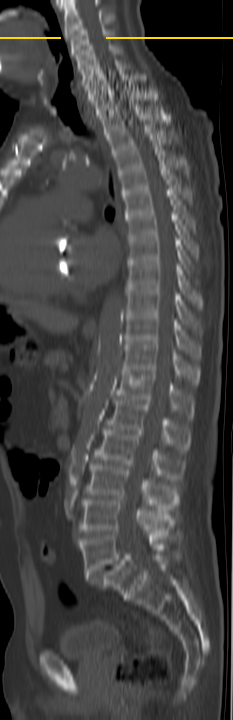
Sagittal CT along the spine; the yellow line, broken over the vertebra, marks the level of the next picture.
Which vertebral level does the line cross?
The line crosses the C3 vertebral body.
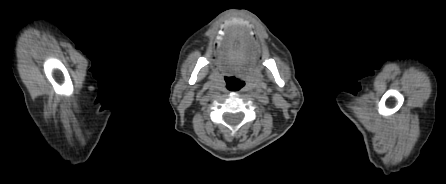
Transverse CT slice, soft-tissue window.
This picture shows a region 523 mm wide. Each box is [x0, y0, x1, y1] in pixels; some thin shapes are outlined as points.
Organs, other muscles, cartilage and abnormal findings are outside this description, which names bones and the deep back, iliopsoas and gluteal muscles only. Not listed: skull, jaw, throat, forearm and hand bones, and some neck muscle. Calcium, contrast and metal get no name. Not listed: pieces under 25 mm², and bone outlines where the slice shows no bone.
On this slice:
C3 vertebra: [211, 98, 254, 133]
Left humerus: [379, 89, 402, 115]
Right humerus: [44, 57, 72, 94]